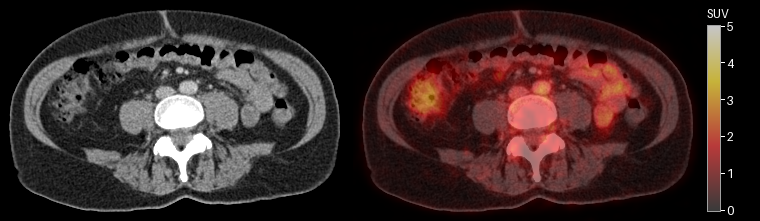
[18F]FDG PET/CT, transverse slice; left: CT; right: fused PET/CT.
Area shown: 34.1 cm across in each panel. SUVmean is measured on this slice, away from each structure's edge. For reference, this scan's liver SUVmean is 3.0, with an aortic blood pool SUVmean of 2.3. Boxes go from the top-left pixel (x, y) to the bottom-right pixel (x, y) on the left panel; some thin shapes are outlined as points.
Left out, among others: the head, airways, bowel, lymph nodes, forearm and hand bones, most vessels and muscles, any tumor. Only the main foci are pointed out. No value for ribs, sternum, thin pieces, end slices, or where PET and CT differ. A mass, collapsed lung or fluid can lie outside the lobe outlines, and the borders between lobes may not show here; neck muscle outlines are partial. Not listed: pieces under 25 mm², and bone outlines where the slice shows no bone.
Abdomen.
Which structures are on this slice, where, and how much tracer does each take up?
Structures:
- Aorta: (180, 80) to (196, 92)
- Inferior vena cava: (155, 87) to (173, 98)
- Left deep back muscles: (192, 148) to (248, 189); SUVmean 0.7
- Right deep back muscles: (115, 154) to (176, 192); SUVmean 0.7
- Left psoas: (203, 93) to (236, 127); SUVmean 0.8
- Right psoas: (122, 100) to (153, 132); SUVmean 0.7
- Vertebrae (parts of two levels): (154, 94) to (204, 127) and (194, 134) to (211, 147) and (154, 137) to (168, 153) and outline (194, 140) (201, 142) (204, 149) (192, 153) (185, 160) (183, 181) (179, 162) (165, 153) (160, 155) (159, 150) (170, 142) (174, 150) (181, 153); SUVmean 1.7